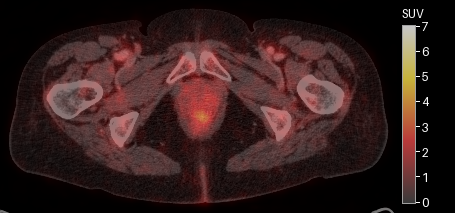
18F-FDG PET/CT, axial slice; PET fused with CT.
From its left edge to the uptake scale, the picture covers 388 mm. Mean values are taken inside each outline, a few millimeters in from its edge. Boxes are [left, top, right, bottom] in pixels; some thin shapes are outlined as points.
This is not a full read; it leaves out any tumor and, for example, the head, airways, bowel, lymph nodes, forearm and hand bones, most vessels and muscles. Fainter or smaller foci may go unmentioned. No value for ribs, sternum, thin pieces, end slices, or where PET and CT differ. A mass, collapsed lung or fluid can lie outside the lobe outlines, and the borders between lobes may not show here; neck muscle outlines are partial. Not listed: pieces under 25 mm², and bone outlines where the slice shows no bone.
The slice passes through the pelvis.
Outlined structures:
- Left gluteus maximus: [229, 122, 333, 172]; SUVmean about 0.5
- Right gluteus maximus: [63, 124, 177, 174]; SUVmean about 0.6
- Left iliopsoas: [285, 61, 307, 78]; SUVmean about 0.9
- Right iliopsoas: [91, 61, 113, 81]; SUVmean about 0.9
- Left ischium: [262, 105, 291, 140]; SUVmean about 1.3
- Left pubic bone: [200, 48, 230, 81]; SUVmean about 1.4
- Right ischium: [109, 112, 137, 146]; SUVmean about 1.1
- Right pubic bone: [168, 50, 196, 83]; SUVmean about 1.5
- Left femur: [297, 75, 343, 113]; SUVmean about 0.8
- Right femur: [47, 80, 102, 118]; SUVmean about 0.6